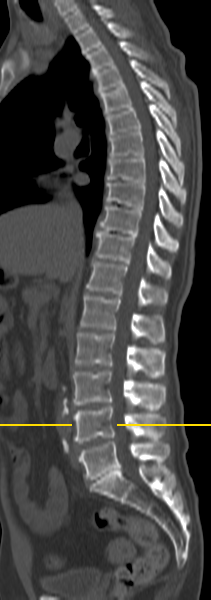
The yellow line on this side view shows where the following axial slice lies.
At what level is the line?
Level: L4.
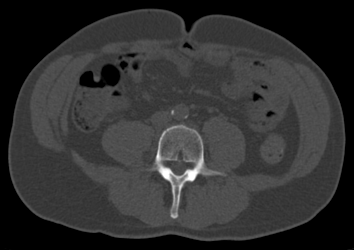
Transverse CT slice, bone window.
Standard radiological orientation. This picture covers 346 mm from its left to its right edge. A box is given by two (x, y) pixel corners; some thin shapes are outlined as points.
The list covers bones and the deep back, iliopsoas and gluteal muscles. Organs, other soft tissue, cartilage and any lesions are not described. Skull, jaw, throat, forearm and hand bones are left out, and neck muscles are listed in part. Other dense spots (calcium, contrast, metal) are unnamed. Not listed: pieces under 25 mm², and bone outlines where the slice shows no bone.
Structures:
- L4 vertebra: outline (175, 126) (195, 130) (203, 144) (204, 166) (223, 174) (198, 174) (194, 180) (185, 181) (178, 198) (177, 217) (173, 218) (170, 215) (172, 185) (152, 167) (162, 132)
- Left deep back muscles: (184, 179)-(246, 226)
- Right deep back muscles: (111, 177)-(170, 223)
- Left psoas: (204, 117)-(243, 169)
- Right psoas: (104, 122)-(153, 163)